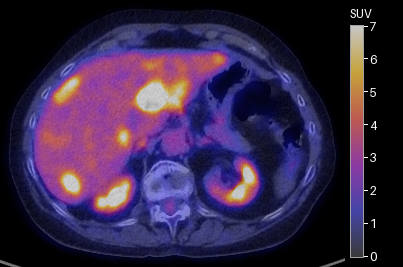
PET/CT with FDG, axial slice; PET fused with CT.
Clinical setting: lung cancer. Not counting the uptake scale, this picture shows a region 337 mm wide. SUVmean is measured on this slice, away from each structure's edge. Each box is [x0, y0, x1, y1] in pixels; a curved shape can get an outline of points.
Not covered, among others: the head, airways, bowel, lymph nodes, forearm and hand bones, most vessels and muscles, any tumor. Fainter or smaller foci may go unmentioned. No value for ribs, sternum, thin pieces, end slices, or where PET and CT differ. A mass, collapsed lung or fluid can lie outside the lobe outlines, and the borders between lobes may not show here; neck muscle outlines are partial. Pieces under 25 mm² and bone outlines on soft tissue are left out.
Abdominal level.
Outlined structures:
- Left adrenal gland: [196, 136, 212, 146]
- Right adrenal gland: [131, 138, 146, 157]
- Left kidney: [204, 158, 258, 205]; SUVmean 5.2
- Right kidney: [94, 175, 135, 211]; above SUV 7, the top of the scale
- Liver: [34, 47, 235, 205]; SUVmean 3.2
- Pancreas: [211, 124, 252, 152]; SUVmean 1.6
- Spleen: [273, 150, 300, 197]
- Stomach: [205, 61, 249, 126]; SUVmean 1.0; in or next to it: peak SUV 5.2 in this picture
- Aorta: [161, 130, 186, 155]; SUVmean 2.5
- Inferior vena cava: [139, 124, 160, 137]
- Left deep back muscles: [179, 221, 245, 245]; SUVmean 0.8
- Right deep back muscles: [93, 226, 166, 245]; SUVmean 0.8
- Vertebrae (parts of two levels): outline 160,161 174,162 186,170 170,168 161,171 146,185 145,176 and [150, 184, 192, 200] and outline 185,206 188,209 188,214 176,222 173,235 168,224 165,221 160,221 157,217 160,213 172,216 and [150, 206, 158, 221]
- Right ribs: [61, 64, 72, 75] and [42, 88, 49, 98] and [30, 115, 35, 127] and [27, 159, 35, 178] and [53, 204, 68, 216] and [118, 219, 135, 225]
- Left ribs: [280, 73, 289, 82] and [298, 95, 304, 106] and [308, 123, 314, 134] and [303, 166, 314, 184] and [264, 209, 281, 219] and [201, 210, 214, 215]
On PET there is increased uptake at [226, 164, 255, 201], in or next to the left kidney (peak above SUV 7, the top of the scale). On PET there is increased uptake at [96, 180, 129, 208], in or next to the right kidney (peak above SUV 7, the top of the scale).
There is also increased uptake at [133, 78, 187, 113], [60, 171, 80, 194], [54, 76, 80, 102], [117, 129, 129, 145] and [214, 56, 221, 61] (highest among them: peak above SUV 7, the top of the scale).